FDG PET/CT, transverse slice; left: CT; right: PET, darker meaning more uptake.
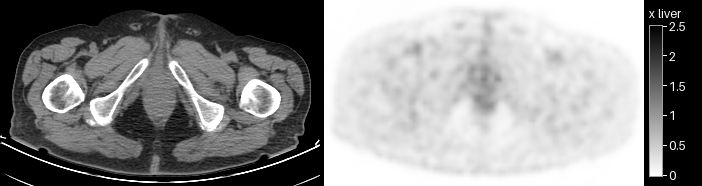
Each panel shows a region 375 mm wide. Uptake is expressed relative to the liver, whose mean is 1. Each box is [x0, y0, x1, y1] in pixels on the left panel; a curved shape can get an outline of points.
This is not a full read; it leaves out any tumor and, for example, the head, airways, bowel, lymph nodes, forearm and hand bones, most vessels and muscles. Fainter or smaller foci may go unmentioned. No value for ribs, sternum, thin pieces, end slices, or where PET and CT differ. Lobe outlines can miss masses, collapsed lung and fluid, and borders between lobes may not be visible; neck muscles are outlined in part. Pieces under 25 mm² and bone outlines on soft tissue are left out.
Pelvis.
The left gluteus maximus is at [175, 123, 272, 161], mean uptake 0.3 times the liver's. Right gluteus maximus, [39, 118, 139, 157], mean uptake 0.3 times the liver's. The left iliopsoas is at [240, 66, 256, 81]. Right iliopsoas at [68, 65, 78, 76]. Left inferior pubic (ischiopubic) ramus and ischium outline 171,60 179,65 199,96 223,107 216,129 207,131 202,128 195,105 168,66: mean uptake 0.4 times the liver's. Right inferior pubic (ischiopubic) ramus and ischium outline 143,59 147,60 147,65 124,90 111,114 111,120 105,125 94,124 90,102 115,91: mean uptake 0.4 times the liver's. Left femur, [241, 79, 280, 117], mean uptake 0.3 times the liver's. Right femur, [42, 74, 83, 113], mean uptake 0.4 times the liver's.